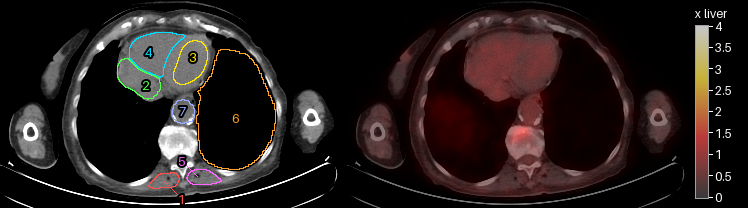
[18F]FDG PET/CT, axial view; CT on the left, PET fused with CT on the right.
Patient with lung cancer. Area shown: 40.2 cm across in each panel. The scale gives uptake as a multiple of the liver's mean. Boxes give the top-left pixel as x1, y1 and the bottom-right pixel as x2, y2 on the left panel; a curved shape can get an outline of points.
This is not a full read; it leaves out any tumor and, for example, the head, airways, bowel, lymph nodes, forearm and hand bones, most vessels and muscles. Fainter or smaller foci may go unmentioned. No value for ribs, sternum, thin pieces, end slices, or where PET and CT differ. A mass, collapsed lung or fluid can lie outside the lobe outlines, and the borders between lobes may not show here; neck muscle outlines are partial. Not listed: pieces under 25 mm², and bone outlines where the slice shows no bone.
The slice passes through the chest.
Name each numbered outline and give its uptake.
1: right deep back muscles, mean uptake 0.3 times the liver's
2: right atrium, mean uptake 0.7 times the liver's
3: left ventricle, mean uptake 0.7 times the liver's
4: right ventricle, mean uptake 0.7 times the liver's
5: left deep back muscles, mean uptake 0.3 times the liver's
6: left lower lobe, mean uptake 0.1 times the liver's
7: aorta, mean uptake 0.7 times the liver's
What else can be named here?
Right lower lobe: x1=77 y1=83 x2=171 y2=181; mean uptake 0.3 times the liver's
Right middle lobe: x1=82 y1=41 x2=117 y2=90; mean uptake 0.1 times the liver's
Left upper lobe: x1=221 y1=38 x2=244 y2=52
Myocardium: outline 193,34 204,37 212,46 212,66 199,86 190,91 178,91 168,86 164,68 173,48 186,36
Inferior vena cava: x1=147 y1=92 x2=161 y2=100
Left humerus: x1=303 y1=109 x2=319 y2=125; mean uptake 0.3 times the liver's
Right humerus: x1=23 y1=122 x2=37 y2=140; mean uptake 0.2 times the liver's
Vertebra: x1=161 y1=128 x2=196 y2=158 and x1=171 y1=162 x2=193 y2=176
Right ribs: x1=96 y1=43 x2=102 y2=51 and x1=79 y1=68 x2=86 y2=80 and x1=74 y1=95 x2=79 y2=106 and x1=72 y1=119 x2=76 y2=136 and x1=87 y1=162 x2=102 y2=175 and x1=129 y1=177 x2=149 y2=185
Left ribs: x1=250 y1=51 x2=259 y2=62 and x1=266 y1=76 x2=271 y2=87 and x1=276 y1=101 x2=280 y2=117 and x1=260 y1=144 x2=272 y2=162 and x1=218 y1=170 x2=234 y2=174
A focus of increased uptake lies in the chest, near the midline, next to the spine, at x1=171 y1=129 x2=178 y2=132; peak uptake 1.5 times the liver's mean. At the edge of a vertebra, degenerative change or muscle can take up FDG; infection, inflammation or a tumor can look the same.